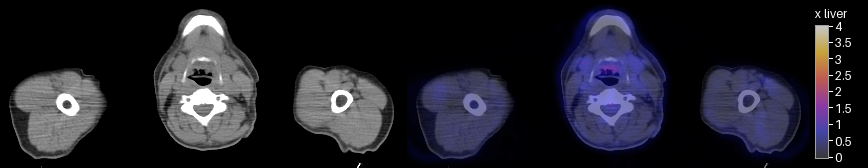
18F-FDG PET/CT, transverse slice; CT on the left, PET fused with CT on the right.
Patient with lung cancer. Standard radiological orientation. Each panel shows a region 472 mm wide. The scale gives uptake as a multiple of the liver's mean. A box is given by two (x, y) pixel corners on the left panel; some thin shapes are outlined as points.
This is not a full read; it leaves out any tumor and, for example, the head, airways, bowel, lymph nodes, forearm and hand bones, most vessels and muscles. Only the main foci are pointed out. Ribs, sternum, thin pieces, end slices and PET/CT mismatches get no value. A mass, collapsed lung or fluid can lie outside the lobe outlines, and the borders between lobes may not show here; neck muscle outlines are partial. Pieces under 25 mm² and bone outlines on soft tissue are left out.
Level of the middle cervical spine.
On this slice:
- Left humerus: (332, 90)-(352, 112); about 0.3 x liver
- Right humerus: (56, 93)-(77, 114); about 0.5 x liver
- Cervical vertebra: (181, 89)-(227, 124); about 0.7 x liver